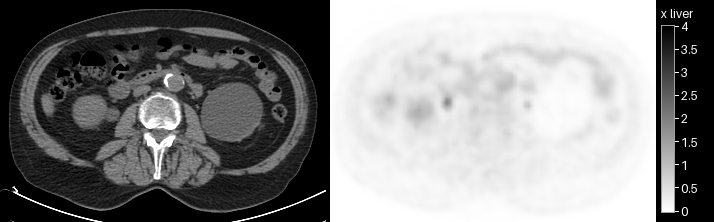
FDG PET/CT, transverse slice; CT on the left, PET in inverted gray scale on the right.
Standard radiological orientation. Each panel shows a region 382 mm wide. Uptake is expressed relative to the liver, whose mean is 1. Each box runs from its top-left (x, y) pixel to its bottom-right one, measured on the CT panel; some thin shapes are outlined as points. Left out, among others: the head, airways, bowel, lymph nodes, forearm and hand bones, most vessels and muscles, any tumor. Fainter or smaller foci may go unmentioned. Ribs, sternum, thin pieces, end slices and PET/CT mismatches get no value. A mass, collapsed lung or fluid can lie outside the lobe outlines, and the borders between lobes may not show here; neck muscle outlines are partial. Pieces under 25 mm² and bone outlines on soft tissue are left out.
Abdomen.
| Structure | Location | Uptake |
|---|---|---|
| left kidney | (220, 107) to (259, 141) | - |
| right kidney | (73, 94) to (108, 128) | mean uptake 0.9 times the liver's |
| liver | (41, 94) to (53, 115) | - |
| aorta | (164, 74) to (184, 90) | mean uptake 0.9 times the liver's |
| inferior vena cava | (133, 86) to (149, 95) | - |
| left deep back muscles | (164, 148) to (209, 185) | mean uptake 0.3 times the liver's |
| right deep back muscles | (106, 146) to (152, 183) | mean uptake 0.3 times the liver's |
| left psoas | (184, 107) to (203, 141) | mean uptake 0.3 times the liver's |
| right psoas | (116, 106) to (135, 136) | mean uptake 0.3 times the liver's |
| vertebra | (140, 93) to (179, 129) and outline (146, 135) (157, 144) (171, 138) (170, 145) (166, 146) (162, 152) (159, 178) (154, 178) (154, 149) (148, 145) | mean uptake 0.6 times the liver's |